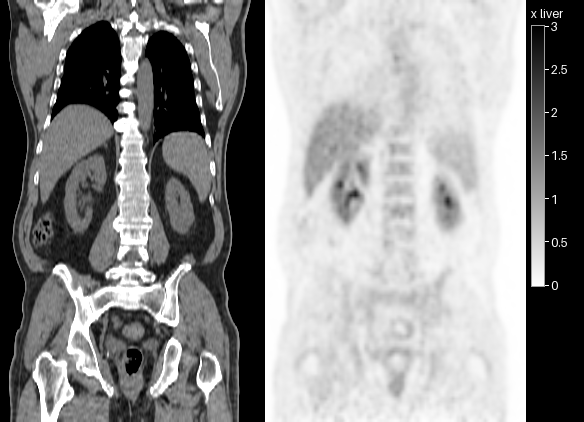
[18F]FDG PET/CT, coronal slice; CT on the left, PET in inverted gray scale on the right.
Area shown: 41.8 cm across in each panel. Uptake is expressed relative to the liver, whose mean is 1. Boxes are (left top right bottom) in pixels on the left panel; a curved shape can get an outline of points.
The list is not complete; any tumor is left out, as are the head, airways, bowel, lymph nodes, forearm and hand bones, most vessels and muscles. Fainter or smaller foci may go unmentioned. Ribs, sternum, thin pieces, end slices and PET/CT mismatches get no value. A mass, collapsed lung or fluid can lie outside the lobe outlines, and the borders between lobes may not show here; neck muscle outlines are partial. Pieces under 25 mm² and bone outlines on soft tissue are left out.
The plane lies in the back part of the trunk.
On this slice:
- Left kidney: (164 178 193 233); mean uptake 1.3 times the liver's
- Right kidney: (64 153 106 230); mean uptake 1.2 times the liver's
- Liver: (40 103 112 202); here 1.1 times the whole liver's mean
- Left lower lobe: (145 34 204 143); mean uptake 0.3 times the liver's
- Right lower lobe: (52 50 120 121); mean uptake 0.4 times the liver's
- Left upper lobe: (157 31 167 33) and (169 34 172 37)
- Right upper lobe: (64 22 119 74); mean uptake 0.3 times the liver's
- Spleen: (163 131 210 202); mean uptake 0.7 times the liver's
- Aorta: (137 59 153 130); mean uptake 0.8 times the liver's
- Left deep back muscles: (137 0 155 21); mean uptake 0.3 times the liver's
- Right deep back muscles: (111 0 130 21); mean uptake 0.4 times the liver's
- Left gluteus medius: (180 275 223 352); mean uptake 0.3 times the liver's
- Right gluteus medius: (24 275 62 362); mean uptake 0.3 times the liver's
- Left gluteus minimus: (188 341 191 343)
- Right gluteus minimus: (47 306 72 352); mean uptake 0.3 times the liver's
- Left psoas: (150 203 167 262); mean uptake 0.2 times the liver's
- Right psoas: (91 206 115 268); mean uptake 0.3 times the liver's
- Right iliacus: (73 272 87 287)
- Left hip bone: (150 338 181 396); mean uptake 0.5 times the liver's
- Left ilium: outline 183,263 190,263 190,268 177,281 178,321 173,327 172,324 167,324 166,321 159,321 159,319 167,299 165,284; mean uptake 0.6 times the liver's
- Right ilium, acetabulum and ischium: outline 55,266 66,266 74,290 81,288 82,296 88,297 93,321 88,325 87,333 96,356 99,374 102,380 106,381 109,387 112,388 112,396 108,396 98,377 95,377 94,374 86,374 85,371 80,371 76,365 76,356 72,355 71,352 67,352 70,328 75,318 75,303 72,297 69,296 62,278 58,274 53,274; mean uptake 0.5 times the liver's
- Sacrum: (89 284 166 321); mean uptake 0.7 times the liver's
- Left clavicle: (185 0 196 2)
- Left femur: (197 353 221 399); mean uptake 0.2 times the liver's
- Right femur: (33 353 73 421) and (69 356 76 362); mean uptake 0.4 times the liver's
- Right humerus: (34 0 55 12)
- Left scapula: outline 196,22 207,22 207,24 208,25 208,30 207,31 207,37 208,38 209,43 210,44 210,58 211,59 211,62 212,63 212,65 214,66 214,68 216,72 217,77 218,78 218,83 219,84 219,87 220,88 220,93 221,94 221,108 217,108 217,106 216,105 217,100 219,96 219,84 218,83 217,78 215,74 215,72 213,71 213,69 211,65 211,59 210,58 209,47 208,46 208,41 206,40 206,38 204,37 204,34 202,33 202,31 200,30 200,28 199,27 196,27 and (214 0 222 2); mean uptake 0.2 times the liver's
- Right scapula: (44 0 79 40); mean uptake 0.4 times the liver's
- Vertebrae (parts of 16 levels): (132 0 134 5) and (129 13 137 21) and (116 19 131 33) and (136 19 155 30) and (123 38 141 52) and (123 53 139 68) and (126 66 135 77) and (125 103 131 105) and (126 106 135 121) and (123 122 140 140) and (121 141 143 158) and (118 159 147 177) and (118 178 147 199) and (114 200 151 224) and (118 225 150 243) and (117 247 128 258) and (138 247 147 258) and (135 263 140 265) and (106 266 154 283); mean uptake 0.8 times the liver's
- Right ribs: (113 25 116 27) and (70 28 79 40) and (120 38 122 43) and (60 50 64 62) and (57 66 61 74) and (54 78 59 90) and (50 94 55 105) and (44 116 49 127) and (37 141 41 152) and (34 172 37 183)
- Left ribs: (153 25 177 33) and (143 34 147 43) and (186 44 192 52) and (192 63 197 71) and (194 81 199 90) and (197 97 201 105) and (201 116 204 124) and (206 134 210 146) and (211 163 215 174) and (210 197 212 205)
On PET there is increased uptake at (180 197 185 205), in or next to the left kidney (peak uptake 2.5 times the liver's mean). On PET there is increased uptake at (73 181 76 187) and (83 191 93 196), in or next to the right kidney (brightest of these: peak uptake 2.6 times the liver's mean).